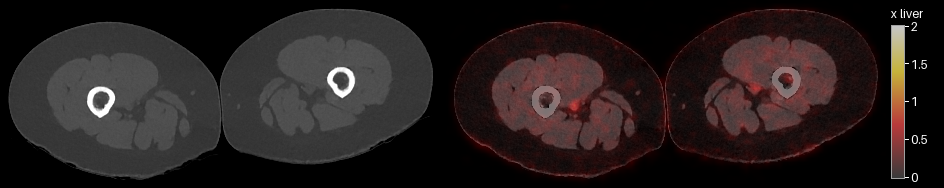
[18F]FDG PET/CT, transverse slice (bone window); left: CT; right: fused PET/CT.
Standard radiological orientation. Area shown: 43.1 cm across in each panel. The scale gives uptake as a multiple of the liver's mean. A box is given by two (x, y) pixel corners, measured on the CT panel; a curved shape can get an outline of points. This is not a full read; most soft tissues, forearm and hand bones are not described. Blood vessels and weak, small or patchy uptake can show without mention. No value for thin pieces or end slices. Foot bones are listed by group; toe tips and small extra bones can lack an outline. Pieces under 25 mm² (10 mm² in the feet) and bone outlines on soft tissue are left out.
Thigh level.
[{"structure": "left femur", "location": "(327, 65)-(355, 98)", "uptake": "mean uptake 0.2 times the liver's"}, {"structure": "right femur", "location": "(86, 85)-(115, 118)", "uptake": "mean uptake 0.1 times the liver's"}]